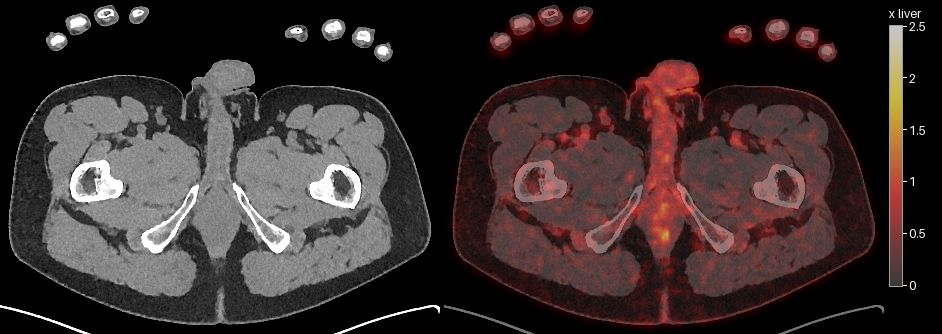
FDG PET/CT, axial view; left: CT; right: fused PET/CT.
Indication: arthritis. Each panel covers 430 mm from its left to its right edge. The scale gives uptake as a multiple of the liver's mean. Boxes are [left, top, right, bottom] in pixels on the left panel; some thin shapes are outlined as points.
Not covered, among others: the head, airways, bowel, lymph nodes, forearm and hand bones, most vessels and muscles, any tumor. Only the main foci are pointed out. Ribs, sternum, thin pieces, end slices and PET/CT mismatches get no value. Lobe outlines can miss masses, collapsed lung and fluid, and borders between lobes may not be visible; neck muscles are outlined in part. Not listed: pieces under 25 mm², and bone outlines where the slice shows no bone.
Pelvic level.
Left gluteus maximus [246, 215, 387, 294]: mean uptake 0.2 times the liver's. Right gluteus maximus [48, 212, 194, 292]: mean uptake 0.2 times the liver's. Left iliopsoas at [312, 158, 322, 169]. The left inferior pubic (ischiopubic) ramus and ischium are at outline 235,184 264,220 289,235 289,243 283,250 275,253 262,239 236,197, mean uptake 0.3 times the liver's. Right inferior pubic (ischiopubic) ramus and ischium outline 193,186 197,186 194,203 178,224 174,236 162,250 152,253 141,242 144,232 168,220 181,207: mean uptake 0.3 times the liver's. The left femur is at [310, 163, 361, 207], mean uptake 0.3 times the liver's. The right femur is at [70, 158, 123, 202], mean uptake 0.3 times the liver's.